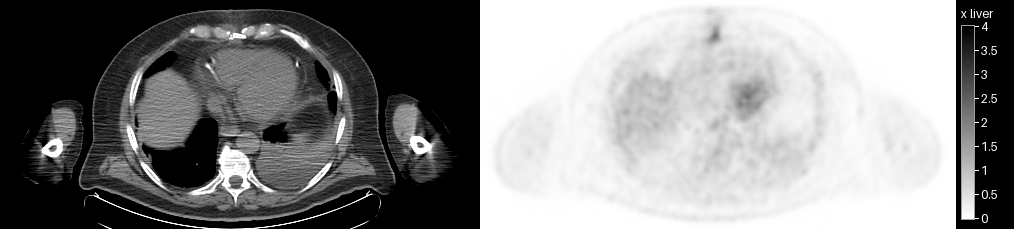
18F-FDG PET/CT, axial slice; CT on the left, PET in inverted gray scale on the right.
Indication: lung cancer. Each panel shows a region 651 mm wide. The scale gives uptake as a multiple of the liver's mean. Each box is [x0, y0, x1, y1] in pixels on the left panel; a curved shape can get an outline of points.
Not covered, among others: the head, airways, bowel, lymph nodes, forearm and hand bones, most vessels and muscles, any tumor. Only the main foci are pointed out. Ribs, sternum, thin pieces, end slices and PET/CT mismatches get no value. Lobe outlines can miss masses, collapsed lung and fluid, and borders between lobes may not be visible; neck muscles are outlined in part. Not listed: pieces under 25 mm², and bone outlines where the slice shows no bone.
Level of the lung bases and upper abdomen.
Liver, [138, 69, 199, 147], here 0.9 times the whole liver's mean. Lower lobe of the right lung [153, 119, 217, 187]: about 0.4 x liver. Middle lobe of the right lung at [145, 55, 176, 75]. Upper lobe of the left lung at [317, 66, 327, 85] and [330, 94, 334, 105]. Spleen: [294, 134, 304, 143]. The heart muscle is at outline 285,63 291,64 298,74 299,83 294,95 275,117 267,120 252,117 249,112 265,110 277,100 289,82 289,75 285,71 269,74 247,88 239,100 235,96 236,86 262,68, about 1.0 x liver. The right atrium is at [194, 68, 225, 101]. The left ventricle is at [240, 72, 288, 111], about 1.5 x liver. Right ventricle [213, 49, 288, 86]: about 0.7 x liver. Aorta, [236, 131, 260, 153], about 0.7 x liver. The IVC is at [207, 102, 220, 112]. Left paraspinal muscles [239, 191, 274, 206]: about 0.4 x liver. The right paraspinal muscles are at [197, 192, 232, 206], about 0.4 x liver. Left humerus, [410, 136, 430, 153], about 0.2 x liver. The right humerus is at [42, 139, 62, 156]. The sternum is at [230, 33, 243, 38]. The vertebrae (parts of two levels) are at [220, 150, 249, 187] and [227, 189, 243, 200]. The right ribs are at [130, 71, 140, 104] and [127, 126, 137, 150] and [141, 163, 165, 189] and outline 219,173 222,175 222,180 211,191 196,194 191,193 192,191 207,186. The left ribs are at [334, 72, 341, 97] and [337, 119, 344, 139] and outline 329,163 330,166 325,173 312,185 300,192 and [248, 171, 272, 191].